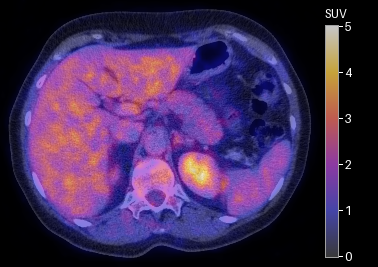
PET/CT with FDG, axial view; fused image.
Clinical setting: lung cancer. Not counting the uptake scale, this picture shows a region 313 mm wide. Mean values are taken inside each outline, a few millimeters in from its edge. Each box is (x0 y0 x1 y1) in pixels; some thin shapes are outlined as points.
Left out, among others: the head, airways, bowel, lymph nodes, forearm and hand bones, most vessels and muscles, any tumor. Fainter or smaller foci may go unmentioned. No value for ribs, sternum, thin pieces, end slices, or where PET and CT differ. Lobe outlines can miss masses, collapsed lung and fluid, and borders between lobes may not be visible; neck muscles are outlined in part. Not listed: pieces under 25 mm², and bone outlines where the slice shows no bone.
Abdomen.
Left adrenal at (173 132 189 146). The right adrenal is at (112 141 123 145). The left kidney is at (178 152 219 197), mean SUV 3.4, above the liver. Right kidney at (112 169 119 181). Liver (29 46 197 217) and (126 115 139 120): mean SUV 2.5. Pancreas (164 92 219 138): mean SUV 1.6, below the liver. Spleen (223 141 289 214): mean SUV 1.9, below the liver. Stomach with its contents (184 38 231 83) and (200 109 222 145) and (204 87 214 98): mean SUV 0.8, well below the liver. Aorta (144 133 165 154): mean SUV 1.5, below the liver. IVC, (110 119 142 141), mean SUV 1.8, below the liver. Portal or splenic vein at (113 102 137 115) and (227 150 248 163). The left paraspinal muscles are at (164 209 220 238), mean SUV 0.9. Right paraspinal muscles (93 213 152 242): mean SUV 1.2. Vertebra, (130 160 181 217), mean SUV 2.2. The right ribs are at (36 75 45 86) and (26 112 29 125) and (33 173 45 197) and (121 192 134 206) and (75 219 89 226). The left ribs are at (284 84 289 92) and (290 116 294 128) and (270 178 282 198) and (176 185 187 199) and (220 216 236 222).
Increased uptake in or close to the left kidney lies at (188 161 206 181); SUV up to 4.7 here.